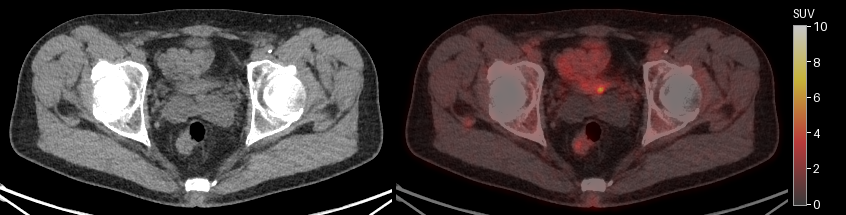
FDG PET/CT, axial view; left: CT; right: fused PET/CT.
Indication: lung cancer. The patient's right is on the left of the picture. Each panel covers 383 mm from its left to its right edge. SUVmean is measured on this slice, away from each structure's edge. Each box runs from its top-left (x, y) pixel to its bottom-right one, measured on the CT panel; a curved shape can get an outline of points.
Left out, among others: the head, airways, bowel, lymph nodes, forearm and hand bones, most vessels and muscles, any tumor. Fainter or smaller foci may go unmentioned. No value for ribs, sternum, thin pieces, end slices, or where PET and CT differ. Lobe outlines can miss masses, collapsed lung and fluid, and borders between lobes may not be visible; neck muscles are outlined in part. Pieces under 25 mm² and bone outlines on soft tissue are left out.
Pelvic level.
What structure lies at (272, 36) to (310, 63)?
Left iliopsoas, SUVmean 0.7.
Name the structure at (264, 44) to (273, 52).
Left external iliac or femoral artery.
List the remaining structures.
Right gluteus medius: (33, 59) to (69, 123); SUVmean 0.8
Left gluteus medius: (334, 66) to (356, 100) and (323, 115) to (337, 127)
Right femur: (91, 77) to (131, 113); SUVmean 0.3
Right external iliac or femoral vein: (132, 50) to (145, 62)
Right external iliac or femoral artery: (126, 44) to (134, 51)
Left hip bone around the acetabulum: (246, 60) to (302, 145); SUVmean 1.0
Right iliopsoas: (89, 34) to (128, 61); SUVmean 0.8
Left gluteus maximus: (223, 123) to (355, 190); SUVmean 0.6
Coccyx or lowest sacrum: (185, 179) to (214, 190)
Urinary bladder: (180, 80) to (219, 93)
Right gluteus maximus: (41, 122) to (171, 191); SUVmean 0.6
Left gluteus minimus: (314, 56) to (332, 110); SUVmean 0.8
Left external iliac or femoral vein: (251, 49) to (265, 60)
Right gluteus minimus: outline (74, 56) (77, 59) (74, 88) (89, 112) (89, 117) (73, 108) (64, 97) (66, 72); SUVmean 0.8
Right hip bone around the acetabulum: (92, 61) to (149, 145); SUVmean 1.0
Left femur: (264, 75) to (306, 114); SUVmean 0.3
On PET there is increased uptake at (201, 87) to (207, 92), in or next to the urinary bladder (peak SUV 6.3 in this picture).